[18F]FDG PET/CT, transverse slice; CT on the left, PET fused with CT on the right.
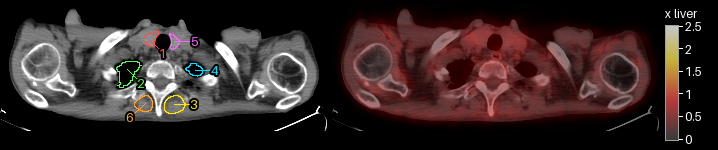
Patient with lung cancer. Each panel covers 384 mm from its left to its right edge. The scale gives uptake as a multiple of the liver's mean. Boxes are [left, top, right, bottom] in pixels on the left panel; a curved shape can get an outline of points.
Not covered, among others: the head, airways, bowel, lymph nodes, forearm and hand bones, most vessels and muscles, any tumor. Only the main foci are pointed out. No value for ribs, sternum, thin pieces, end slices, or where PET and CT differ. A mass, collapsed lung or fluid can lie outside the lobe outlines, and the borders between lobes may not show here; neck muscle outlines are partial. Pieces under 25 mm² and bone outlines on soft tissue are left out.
Lower neck and top of the chest.
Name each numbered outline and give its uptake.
1: right thyroid lobe
2: right upper lobe
3: left deep back muscles, mean uptake 0.4 times the liver's
4: left upper lobe
5: left thyroid lobe
6: right deep back muscles, mean uptake 0.4 times the liver's
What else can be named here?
Left clavicle: [217, 44, 237, 72]
Right clavicle: [97, 33, 122, 58]
Left humerus: [269, 53, 306, 94]; mean uptake 0.1 times the liver's
Right humerus: [21, 43, 59, 84]; mean uptake 0.1 times the liver's
Left scapula: [248, 79, 267, 97] and [277, 94, 299, 107]; mean uptake 0.2 times the liver's
Right scapula: [45, 74, 75, 95] and [26, 89, 46, 106]; mean uptake 0.2 times the liver's
Vertebrae (parts of two levels): [147, 61, 174, 78] and [146, 81, 152, 85] and outline 144,84 152,85 158,91 163,90 169,84 177,86 162,99 159,115 156,113 155,100 and [132, 89, 143, 99]; mean uptake 0.5 times the liver's
Right ribs: [104, 69, 116, 79] and [116, 81, 141, 97]
Left rib: [201, 75, 215, 85]